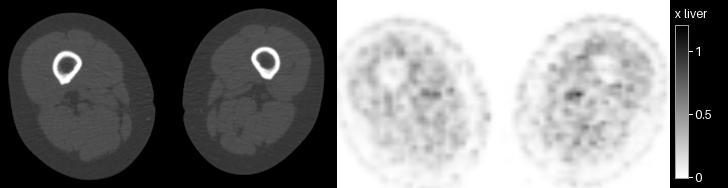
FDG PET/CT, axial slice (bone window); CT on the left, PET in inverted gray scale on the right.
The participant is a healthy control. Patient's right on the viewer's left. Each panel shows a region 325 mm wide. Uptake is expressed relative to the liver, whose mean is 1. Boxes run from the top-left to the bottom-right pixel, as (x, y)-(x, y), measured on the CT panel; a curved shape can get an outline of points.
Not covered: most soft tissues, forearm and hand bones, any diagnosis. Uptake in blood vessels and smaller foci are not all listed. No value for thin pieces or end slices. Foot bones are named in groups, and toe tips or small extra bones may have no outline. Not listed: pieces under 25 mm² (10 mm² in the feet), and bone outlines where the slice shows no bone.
Thighs.
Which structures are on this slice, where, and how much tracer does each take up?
On this slice:
Left femur: (250, 45)-(280, 80); mean uptake 0.1 times the liver's
Right femur: (52, 49)-(82, 85); mean uptake 0.2 times the liver's